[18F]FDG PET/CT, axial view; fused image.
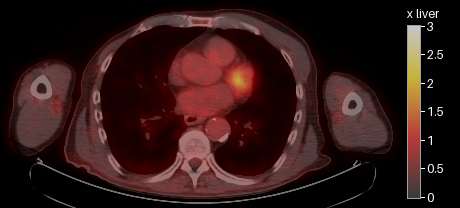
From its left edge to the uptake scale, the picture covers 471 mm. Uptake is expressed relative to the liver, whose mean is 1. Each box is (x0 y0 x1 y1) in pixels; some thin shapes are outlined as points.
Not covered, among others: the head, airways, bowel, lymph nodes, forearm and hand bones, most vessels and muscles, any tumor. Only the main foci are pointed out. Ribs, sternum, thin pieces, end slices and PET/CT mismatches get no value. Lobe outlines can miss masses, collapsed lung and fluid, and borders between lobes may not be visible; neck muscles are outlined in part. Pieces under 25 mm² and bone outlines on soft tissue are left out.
The slice passes through the chest.
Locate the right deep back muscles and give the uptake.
At (165 174 190 189); mean uptake 0.4 times the liver's.
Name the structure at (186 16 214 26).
Sternum.
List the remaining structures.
Right lower lobe: (102 97 186 174); mean uptake 0.3 times the liver's
Aorta: (182 53 218 82) and (206 117 229 140); mean uptake 0.8 times the liver's
Left ribs: (281 51 292 66) and (296 85 301 98) and (294 112 300 123) and (288 131 296 144) and outline 211,154 215,163 223,171 235,177 256,182 238,184 220,178 208,163 208,157 and (273 155 285 171)
Left upper lobe: (218 29 295 111); mean uptake 0.2 times the liver's
Left atrium: (179 83 231 115); mean uptake 0.8 times the liver's
Right middle lobe: (101 44 174 106); mean uptake 0.2 times the liver's
Junction of the right ventricular outflow tract and the main pulmonary artery: (206 39 234 65); mean uptake 0.6 times the liver's
Right humerus: (31 75 51 99); mean uptake 0.2 times the liver's
Left humerus: (342 92 361 114); mean uptake 0.2 times the liver's
Right upper lobe: (125 26 204 52); mean uptake 0.2 times the liver's
Left deep back muscles: (199 175 227 190); mean uptake 0.3 times the liver's
Right atrium: (169 57 179 79)
Myocardium: (229 67 251 92); peak uptake 2.0 times the liver's mean
Right ribs: (133 25 145 35) and (101 56 110 72) and (93 92 99 104) and (95 111 101 121) and (99 129 105 143) and outline 178,154 181,156 181,163 170,176 157,181 145,181 167,170 174,163 and (109 155 121 174)
Left lower lobe: (216 102 295 175); mean uptake 0.3 times the liver's
Vertebrae (parts of two levels): (180 131 208 158) and (182 157 191 170) and (198 162 207 170) and (189 173 199 184)